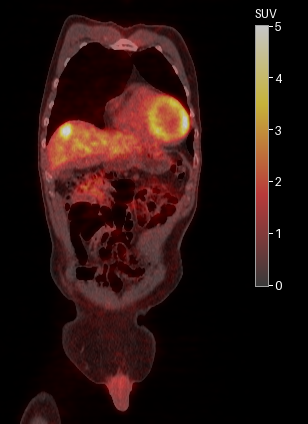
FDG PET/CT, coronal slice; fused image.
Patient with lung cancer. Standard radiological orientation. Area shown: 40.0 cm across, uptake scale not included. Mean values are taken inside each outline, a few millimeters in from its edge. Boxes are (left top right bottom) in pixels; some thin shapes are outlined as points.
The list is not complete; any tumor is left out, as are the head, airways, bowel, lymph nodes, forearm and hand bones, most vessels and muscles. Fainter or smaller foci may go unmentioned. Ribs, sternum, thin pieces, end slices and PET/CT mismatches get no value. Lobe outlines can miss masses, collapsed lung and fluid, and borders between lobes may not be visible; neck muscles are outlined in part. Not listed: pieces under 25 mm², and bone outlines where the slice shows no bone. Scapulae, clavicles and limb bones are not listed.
The plane lies in the front part of the trunk.
Outlined structures:
Gallbladder: (58 169 72 181); SUVmean 0.8
Liver: (46 120 141 177); SUVmean 2.2
Right lower lobe: (46 131 52 142)
Right middle lobe: (48 90 113 130); SUVmean 0.5
Left upper lobe: outline 148,49 154,49 161,54 173,69 178,82 182,86 185,106 188,110 179,98 161,91 145,80 133,63 131,59 133,54 143,53 and (186 133 192 153); SUVmean 0.2
Right upper lobe: (58 43 131 95); SUVmean 0.3
Stomach: (103 144 171 173); SUVmean 1.2
Myocardium: outline 160,96 174,99 187,120 188,132 185,138 173,145 160,142 152,128 151,109 153,103; SUVmean 3.1
Left ventricle: (160 101 183 140); SUVmean 2.3
Right ventricle: (114 86 159 142); SUVmean 1.5
Sternum: (112 38 135 50)
Right ribs: (79 43 86 48) and (64 58 69 67) and (54 79 58 87) and (50 101 53 108) and (43 118 47 125) and (42 139 45 147) and (46 173 50 179)
Left ribs: (155 45 160 52) and (172 66 176 74) and (184 86 188 97) and (189 109 192 117) and (194 129 197 136) and (193 154 197 166)
There is increased uptake at (61 126 70 136) (peak above SUV 5, the top of the scale).